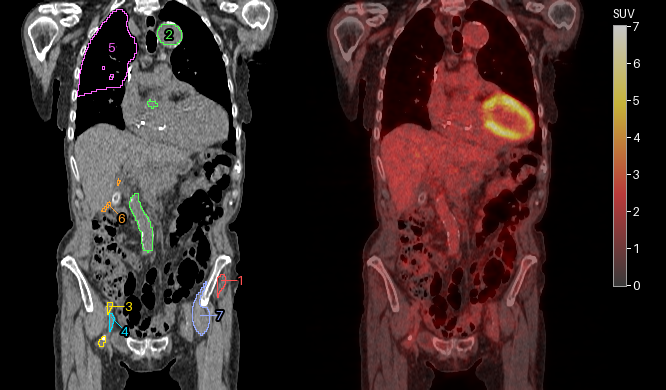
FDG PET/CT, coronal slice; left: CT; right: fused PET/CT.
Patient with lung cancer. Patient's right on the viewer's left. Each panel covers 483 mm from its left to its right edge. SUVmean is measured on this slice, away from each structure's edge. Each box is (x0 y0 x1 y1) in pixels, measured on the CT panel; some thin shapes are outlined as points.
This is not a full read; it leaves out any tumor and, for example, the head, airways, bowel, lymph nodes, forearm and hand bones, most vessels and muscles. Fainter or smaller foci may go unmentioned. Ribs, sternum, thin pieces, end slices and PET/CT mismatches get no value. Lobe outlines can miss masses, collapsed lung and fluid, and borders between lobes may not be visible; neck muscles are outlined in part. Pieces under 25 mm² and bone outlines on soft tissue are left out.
The plane lies in the front part of the trunk.
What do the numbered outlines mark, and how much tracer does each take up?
1: left gluteus minimus, SUVmean 1.0
2: aorta, SUVmean 1.9
3: right iliac or femoral artery
4: right external iliac or femoral vein
5: right upper lobe, SUVmean 0.5
6: gallbladder
7: left iliopsoas, SUVmean 0.9
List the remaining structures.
Liver: (74 124 188 216); SUVmean 2.1
Right lower lobe: outline 98,114 99,116 100,114 101,116 108,116 109,123 106,123 105,121 93,123 76,134 79,126 82,126 89,118 94,118
Right middle lobe: (76 86 123 130); SUVmean 0.6
Left upper lobe: outline 168,2 177,2 195,13 209,30 216,43 223,62 228,98 230,99 231,126 235,133 233,141 234,153 230,149 222,147 222,144 229,140 229,112 213,98 200,93 188,81 177,78 173,72 171,54 181,44 184,34 182,33 182,28 175,21 159,18 160,11; SUVmean 0.5
Pancreas: (137 169 176 194); SUVmean 1.7
Stomach: (162 157 192 173) and (198 150 211 162); SUVmean 1.5
Myocardium: outline 185,94 202,94 213,99 223,109 228,120 228,130 220,140 196,140 195,138 184,136 167,125 168,120 177,122 190,131 195,131 204,137 211,137 212,139 222,134 224,128 223,120 217,109 200,98 192,98 183,104 178,104 178,101; SUVmean 3.8
Right atrium: (121 94 160 134); SUVmean 1.9
Left ventricle: (167 99 223 138); SUVmean 3.2
Right ventricle: (154 124 207 145); SUVmean 2.0
Left external iliac or femoral artery: (182 304 192 340)
Left external iliac or femoral vein: (180 319 186 338)
Portal and splenic vein: (124 161 150 173); SUVmean 1.9
Pulmonary artery: (137 66 170 83); SUVmean 2.0
Right gluteus medius: (63 285 70 306)
Right gluteus minimus: (67 270 79 312); SUVmean 1.0
Right iliopsoas: (86 285 106 338); SUVmean 1.0
Left ilium: outline 219,255 228,255 230,261 220,268 206,305 201,305 201,296 215,269 215,261; SUVmean 1.2
Left pubic bone: (148 336 167 351); SUVmean 1.1
Right ilium: outline 66,255 73,257 76,267 87,285 87,290 91,296 91,310 86,310 76,274 62,263 62,259; SUVmean 1.2
Right pubic bone: (126 336 146 355); SUVmean 1.4
Right clavicle: (54 4 80 14); SUVmean 0.6
Left humerus: (242 0 269 29); SUVmean 0.3
Right humerus: (28 15 57 61); SUVmean 0.4
Left scapula: (220 0 236 10); SUVmean 0.7
Right scapula: (60 13 77 25) and (39 4 56 16); SUVmean 0.8
Vertebrae (parts of two levels): (135 0 158 10) and (144 11 150 14); SUVmean 1.6
Right ribs: (111 0 123 8) and (88 28 96 36) and (80 45 85 55) and (74 67 78 78) and (72 90 75 100) and (70 111 75 121) and (68 127 72 138) and (70 156 77 175)
Left ribs: (177 0 185 3) and (201 17 209 25) and (214 36 220 44) and (222 54 227 65) and (228 81 231 91) and (232 105 235 117) and (236 127 240 138) and (236 159 239 168)